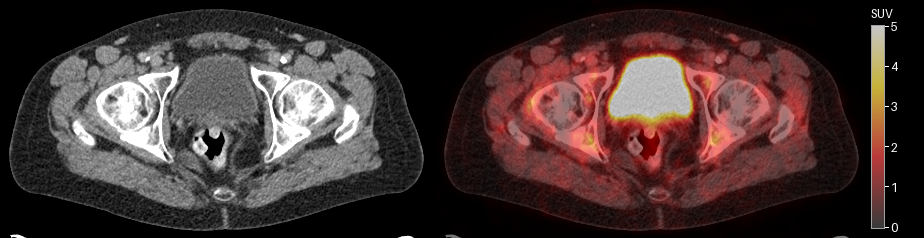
PET/CT with FDG, transverse slice; CT on the left, PET fused with CT on the right.
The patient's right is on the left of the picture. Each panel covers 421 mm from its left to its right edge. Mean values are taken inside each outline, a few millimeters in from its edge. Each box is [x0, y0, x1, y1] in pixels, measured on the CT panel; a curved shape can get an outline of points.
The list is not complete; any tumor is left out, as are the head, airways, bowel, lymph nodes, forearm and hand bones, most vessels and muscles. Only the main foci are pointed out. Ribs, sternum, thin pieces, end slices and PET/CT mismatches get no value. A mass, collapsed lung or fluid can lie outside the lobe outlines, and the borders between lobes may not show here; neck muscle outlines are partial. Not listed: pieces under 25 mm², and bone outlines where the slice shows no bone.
Pelvic level.
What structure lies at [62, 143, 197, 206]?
Right gluteus maximus, SUVmean 0.8.
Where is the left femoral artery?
At [281, 52, 291, 62].
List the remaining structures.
Right femoral vein: [150, 54, 161, 66]
Left hip bone around the acetabulum: outline 250,67 288,75 288,82 275,92 274,108 280,110 290,123 309,130 303,139 269,162 264,157 272,146 272,115 266,94 253,82; SUVmean 1.8
Urinary bladder: [173, 55, 256, 114]; peak above SUV 5, the top of the scale
Coccyx or lowest sacrum: [215, 187, 232, 199]
Right gluteus medius: [52, 98, 78, 137]; SUVmean 1.0
Left femur: [279, 79, 359, 142]; SUVmean 0.8
Right femoral artery: [138, 52, 149, 62]
Left iliopsoas: [292, 55, 318, 74]; SUVmean 0.8
Right hip bone around the acetabulum: outline 175,67 178,67 177,80 166,94 161,112 161,139 171,155 164,160 121,139 121,135 124,130 148,126 153,119 150,110 155,97 139,82 139,77 169,72; SUVmean 1.8
Left femoral vein: [269, 52, 280, 65]
Right femur: [95, 81, 152, 133] and [73, 118, 93, 145]; SUVmean 0.9
Left gluteus maximus: [247, 135, 374, 205]; SUVmean 0.7
Right iliopsoas: [107, 58, 135, 74]; SUVmean 1.3